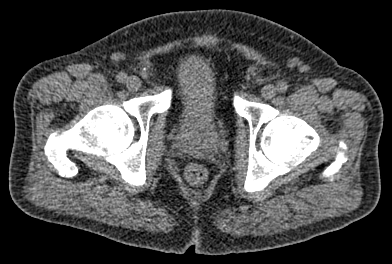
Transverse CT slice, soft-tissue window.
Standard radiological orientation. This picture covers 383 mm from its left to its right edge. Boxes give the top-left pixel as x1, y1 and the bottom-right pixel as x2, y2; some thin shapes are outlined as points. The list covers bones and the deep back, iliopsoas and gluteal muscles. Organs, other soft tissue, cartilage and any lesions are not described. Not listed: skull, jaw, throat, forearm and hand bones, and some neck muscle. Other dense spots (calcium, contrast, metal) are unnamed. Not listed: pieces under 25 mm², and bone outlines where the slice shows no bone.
Pelvis.
Anatomy:
Left hip bone around the acetabulum: outline 234,95 248,102 269,105 278,111 273,121 261,123 255,141 260,151 284,163 289,170 271,179 259,191 245,188 250,128 247,120 234,108
Right acetabulum, superior pubic ramus and ischium: outline 167,89 172,92 170,105 153,117 147,132 146,178 141,185 128,184 116,166 106,159 108,154 121,151 139,138 139,122 125,110 123,102 156,95
Left femur: x1=261 y1=114 x2=321 y2=167 and x1=324 y1=140 x2=346 y2=179
Right femur: x1=45 y1=104 x2=133 y2=176
Left gluteus maximus: x1=216 y1=177 x2=358 y2=235
Right gluteus maximus: x1=30 y1=171 x2=170 y2=231
Left iliopsoas: x1=283 y1=86 x2=319 y2=116
Right iliopsoas: x1=85 y1=74 x2=112 y2=98